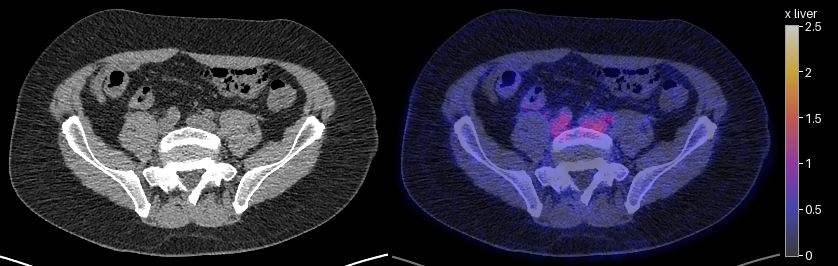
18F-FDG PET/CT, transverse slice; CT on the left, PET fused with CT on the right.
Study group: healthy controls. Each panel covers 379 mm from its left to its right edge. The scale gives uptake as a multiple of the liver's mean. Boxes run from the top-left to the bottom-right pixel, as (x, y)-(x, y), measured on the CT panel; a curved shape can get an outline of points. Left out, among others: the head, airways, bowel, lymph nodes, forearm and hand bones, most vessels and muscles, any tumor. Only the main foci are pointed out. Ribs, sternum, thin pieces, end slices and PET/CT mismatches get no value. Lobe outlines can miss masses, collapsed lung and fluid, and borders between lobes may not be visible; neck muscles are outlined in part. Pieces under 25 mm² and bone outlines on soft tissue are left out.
Pelvis.
Anatomy and uptake:
- Left iliac artery: (204, 110)-(215, 118)
- Right iliac artery: (167, 107)-(178, 120)
- Left iliac vein: (187, 114)-(215, 130); mean uptake 0.9 times the liver's
- Right iliac vein: (157, 117)-(172, 133)
- Left deep back muscles: (197, 191)-(230, 224); mean uptake 0.3 times the liver's
- Right deep back muscles: (153, 193)-(187, 226); mean uptake 0.3 times the liver's
- Left gluteus medius: outline (314, 142) (317, 142) (320, 152) (312, 169) (275, 197) (254, 203) (254, 194) (268, 177); mean uptake 0.3 times the liver's
- Right gluteus medius: outline (62, 147) (69, 148) (88, 165) (120, 185) (130, 203) (122, 206) (82, 183) (65, 164); mean uptake 0.3 times the liver's
- Left psoas: (219, 111)-(260, 152); mean uptake 0.3 times the liver's
- Left iliacus: outline (301, 114) (303, 124) (289, 150) (264, 163) (248, 163) (251, 154) (278, 139); mean uptake 0.2 times the liver's
- Right psoas: (121, 113)-(156, 158); mean uptake 0.3 times the liver's
- Right iliacus: outline (85, 121) (105, 144) (129, 154) (132, 166) (113, 166) (102, 160) (90, 146); mean uptake 0.3 times the liver's
- Left ilium: outline (310, 114) (323, 124) (320, 136) (283, 166) (268, 173) (253, 191) (246, 209) (234, 212) (234, 196) (244, 174) (251, 168) (273, 164) (286, 156); mean uptake 0.4 times the liver's
- Right ilium: outline (73, 114) (78, 116) (87, 144) (100, 162) (113, 170) (132, 170) (138, 177) (150, 204) (147, 217) (142, 218) (136, 212) (133, 199) (118, 181) (70, 146) (62, 124); mean uptake 0.4 times the liver's
- Sacrum: (144, 156)-(236, 203); mean uptake 0.4 times the liver's
- Vertebra: (162, 127)-(218, 149); mean uptake 0.7 times the liver's